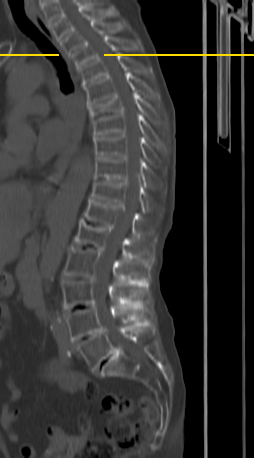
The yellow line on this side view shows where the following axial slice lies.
The slice is at T4.
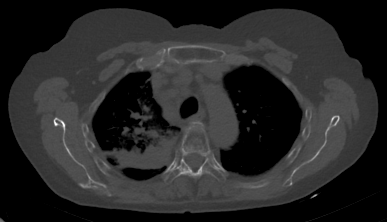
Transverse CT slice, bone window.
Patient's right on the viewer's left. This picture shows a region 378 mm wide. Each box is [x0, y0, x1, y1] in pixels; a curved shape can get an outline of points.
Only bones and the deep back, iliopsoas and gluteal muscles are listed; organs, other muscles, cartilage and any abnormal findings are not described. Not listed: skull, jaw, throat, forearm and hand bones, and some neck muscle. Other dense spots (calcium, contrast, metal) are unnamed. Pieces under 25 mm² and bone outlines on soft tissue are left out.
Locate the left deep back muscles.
At [198, 176, 227, 196].
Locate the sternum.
At [164, 45, 224, 64].
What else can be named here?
Left ribs: [283, 79, 301, 99] and [305, 109, 310, 121] and [302, 127, 309, 139] and [287, 147, 299, 164] and [211, 155, 224, 173] and [244, 182, 266, 187]
T4 vertebra: [181, 127, 209, 155]
Left scapula: outline 335,115 339,119 327,132 324,146 312,160 295,171 292,176 292,182 288,184 286,181 292,172 310,159 320,148 324,142 325,131 330,119
Part of T5: outline 182,159 193,173 208,159 223,179 219,180 206,172 196,176 182,173 166,183 165,178
Right ribs: [126, 61, 143, 73] and [89, 93, 104, 113] and [82, 125, 87, 138] and [86, 139, 94, 151] and [165, 157, 177, 175] and [95, 159, 109, 175]
Right scapula: outline 54,118 61,119 65,124 64,139 72,155 95,181 104,184 106,188 81,185 88,178 86,172 67,152 62,139 63,130 53,123
Right deep back muscles: [159, 177, 190, 198]